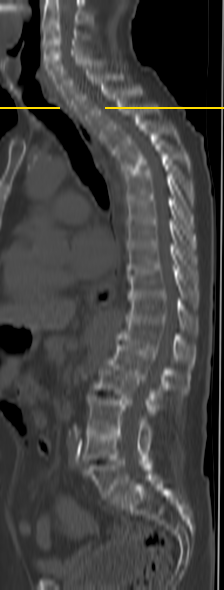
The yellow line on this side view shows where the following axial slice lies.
The line crosses the T1 vertebral body.
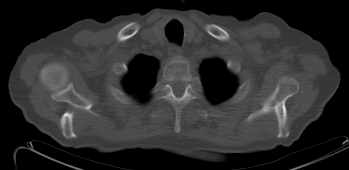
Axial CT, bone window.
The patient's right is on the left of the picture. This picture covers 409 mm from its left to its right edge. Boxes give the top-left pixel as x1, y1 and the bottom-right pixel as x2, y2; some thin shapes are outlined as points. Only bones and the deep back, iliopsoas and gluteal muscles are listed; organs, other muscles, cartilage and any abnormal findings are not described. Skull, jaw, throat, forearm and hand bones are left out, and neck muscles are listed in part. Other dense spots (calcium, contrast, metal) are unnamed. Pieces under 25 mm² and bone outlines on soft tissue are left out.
Labeled structures:
- T1: x1=163 y1=60 x2=191 y2=80
- Part of T2: outline 187,84 200,97 191,99 180,109 179,130 175,131 176,107 169,100 155,99 155,96 165,85 169,85 172,94 180,98
- Part of T3: x1=201 y1=111 x2=206 y2=117
- Left rib 1: x1=227 y1=61 x2=239 y2=72
- Left rib 2: x1=232 y1=83 x2=247 y2=102
- Right rib 1: x1=113 y1=63 x2=126 y2=74
- Right rib 2: x1=111 y1=88 x2=129 y2=103 and x1=156 y1=83 x2=161 y2=91
- Left clavicle: x1=206 y1=25 x2=229 y2=40
- Right clavicle: x1=117 y1=23 x2=138 y2=42
- Right humerus: x1=40 y1=63 x2=70 y2=92
- Left scapula: outline 284,76 296,80 298,90 284,103 288,134 278,136 277,119 272,113 249,118 262,107 262,98 268,96 278,80
- Right scapula: x1=51 y1=83 x2=93 y2=137
- Left paraspinal muscles: x1=182 y1=102 x2=203 y2=126
- Right paraspinal muscles: x1=151 y1=100 x2=173 y2=127